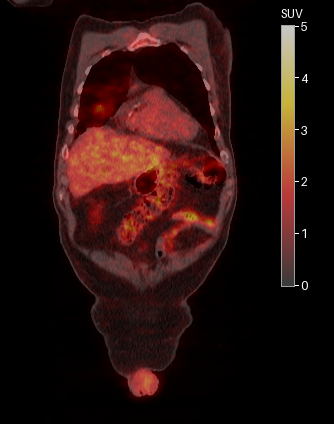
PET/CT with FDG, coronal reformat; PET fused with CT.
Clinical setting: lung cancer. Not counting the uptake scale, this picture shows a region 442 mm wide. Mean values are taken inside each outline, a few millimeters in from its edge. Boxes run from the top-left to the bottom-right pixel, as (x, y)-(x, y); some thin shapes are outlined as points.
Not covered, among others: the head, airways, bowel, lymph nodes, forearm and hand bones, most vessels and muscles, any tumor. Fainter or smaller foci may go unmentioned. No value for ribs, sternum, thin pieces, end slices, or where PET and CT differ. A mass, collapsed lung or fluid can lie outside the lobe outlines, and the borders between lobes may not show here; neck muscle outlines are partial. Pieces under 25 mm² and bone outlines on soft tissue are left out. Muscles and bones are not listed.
The plane lies in the front part of the trunk.
Outlined structures:
- Gallbladder: (73, 195)-(76, 198)
- Liver: (67, 128)-(170, 196); SUVmean 2.1
- Right lower lobe: (76, 128)-(85, 136)
- Right middle lobe: (77, 94)-(123, 127); SUVmean 1.0, below the liver
- Left upper lobe: outline (171, 43) (181, 53) (185, 54) (199, 71) (207, 92) (207, 106) (213, 126) (213, 140) (218, 153) (209, 140) (208, 131) (179, 98) (175, 97) (160, 83) (145, 82) (136, 74) (134, 66) (137, 54) (147, 47) (162, 47); SUVmean 0.3, well below the liver
- Right upper lobe: (82, 53)-(132, 95); SUVmean 0.6, well below the liver
- Stomach: outline (173, 156) (177, 160) (172, 160) (163, 167) (157, 187) (144, 196) (138, 194) (133, 185) (136, 174) (153, 167) (161, 159) (172, 158); SUVmean 1.2, below the liver
- Myocardium: (165, 109)-(198, 140); SUVmean 1.3, below the liver
- Right atrium: (114, 103)-(128, 119); SUVmean 0.9, below the liver
- Left ventricle: (176, 116)-(193, 136); SUVmean 1.4, below the liver
- Right ventricle: (129, 86)-(177, 140); SUVmean 1.4, below the liver